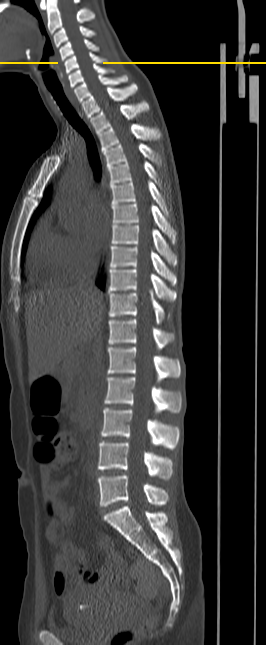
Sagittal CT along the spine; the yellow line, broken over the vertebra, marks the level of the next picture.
Level: C5.
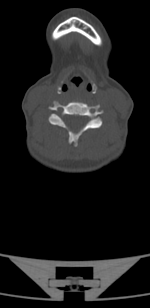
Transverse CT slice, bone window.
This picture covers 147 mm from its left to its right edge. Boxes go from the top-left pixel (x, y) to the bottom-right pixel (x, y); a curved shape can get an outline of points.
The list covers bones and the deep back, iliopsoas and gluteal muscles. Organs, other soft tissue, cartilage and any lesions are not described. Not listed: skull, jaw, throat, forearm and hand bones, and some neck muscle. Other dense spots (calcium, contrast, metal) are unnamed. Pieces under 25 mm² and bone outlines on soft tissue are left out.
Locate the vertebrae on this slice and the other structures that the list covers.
Structures:
C5 vertebra: (49, 101) to (101, 115) and (69, 121) to (101, 146) and (50, 121) to (65, 126)
Part of C6: (49, 113) to (61, 121)